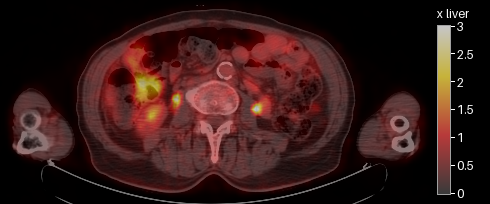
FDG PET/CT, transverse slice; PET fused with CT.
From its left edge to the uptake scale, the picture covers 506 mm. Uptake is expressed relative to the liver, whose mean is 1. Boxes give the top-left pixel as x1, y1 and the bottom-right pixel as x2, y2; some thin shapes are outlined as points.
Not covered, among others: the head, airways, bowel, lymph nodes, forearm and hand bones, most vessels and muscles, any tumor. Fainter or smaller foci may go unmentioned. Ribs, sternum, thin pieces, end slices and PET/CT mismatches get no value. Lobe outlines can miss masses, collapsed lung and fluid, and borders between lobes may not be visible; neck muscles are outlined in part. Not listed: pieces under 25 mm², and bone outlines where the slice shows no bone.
Abdomen.
The right kidney is at x1=136 y1=104 x2=167 y2=132, mean uptake 1.5 times the liver's. Liver at x1=107 y1=87 x2=112 y2=102. Aorta x1=217 y1=63 x2=234 y2=77: mean uptake 0.7 times the liver's. Inferior vena cava: x1=183 y1=74 x2=202 y2=86. Left deep back muscles, x1=221 y1=137 x2=274 y2=176, mean uptake 0.3 times the liver's. The right deep back muscles are at x1=154 y1=137 x2=208 y2=175, mean uptake 0.3 times the liver's. Left psoas: x1=242 y1=95 x2=255 y2=126. Right psoas x1=173 y1=97 x2=188 y2=124: mean uptake 0.4 times the liver's. Vertebrae (parts of two levels) at x1=193 y1=81 x2=238 y2=114 and x1=200 y1=123 x2=229 y2=161 and x1=194 y1=126 x2=198 y2=132.
There is also increased uptake at x1=253 y1=105 x2=260 y2=112 (peak over 3 x liver, where the scale ends), outside the named organs. Uptake is also increased at x1=137 y1=77 x2=158 y2=91 and x1=173 y1=95 x2=178 y2=103 (highest among them: peak uptake 2.9 times the liver's mean).